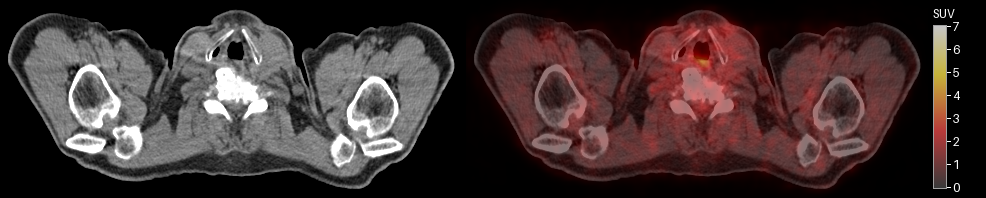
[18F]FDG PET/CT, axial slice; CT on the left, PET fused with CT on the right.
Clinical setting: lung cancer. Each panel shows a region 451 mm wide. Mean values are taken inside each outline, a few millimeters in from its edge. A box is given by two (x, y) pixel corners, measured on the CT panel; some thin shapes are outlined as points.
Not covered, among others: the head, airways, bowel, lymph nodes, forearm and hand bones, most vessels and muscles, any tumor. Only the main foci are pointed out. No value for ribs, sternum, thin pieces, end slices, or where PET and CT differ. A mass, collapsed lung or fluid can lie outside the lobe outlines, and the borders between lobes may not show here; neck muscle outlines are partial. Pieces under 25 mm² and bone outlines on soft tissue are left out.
Level of the lower cervical spine.
| Structure | Location | Uptake |
|---|---|---|
| left paraspinal muscles (part) | (244, 115)-(274, 147) | mean SUV 1.2 |
| right paraspinal muscles (part) | (193, 115)-(227, 145) | mean SUV 1.1 |
| left clavicle | (330, 135)-(354, 163) | mean SUV 0.5 |
| right clavicle | (113, 126)-(142, 157) | mean SUV 0.8 |
| left humerus | (347, 76)-(398, 138) | mean SUV 0.5 |
| right humerus | (69, 64)-(119, 131) | mean SUV 0.5 |
| left scapula | (359, 136)-(401, 157) | mean SUV 0.5 |
| right scapula | (66, 130)-(105, 153) | mean SUV 0.5 |
| cervical vertebrae (parts of three levels) | (219, 68)-(232, 77) and (216, 71)-(258, 101) and (262, 91)-(271, 97) and (203, 101)-(221, 110) and (253, 101)-(265, 104) and (243, 105)-(267, 118) and (208, 107)-(230, 120) | mean SUV 1.5 |
Focal uptake in the lower neck, near the midline, in front of the spine, at (231, 57)-(241, 65): SUV up to 3.9 here.